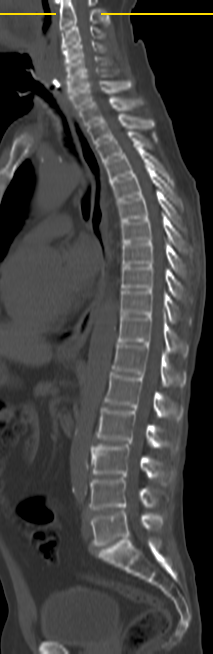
The yellow line on this side view shows where the following axial slice lies.
Level: C2.
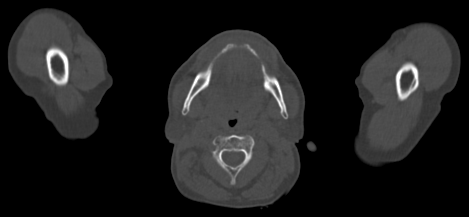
Transverse CT slice, bone window.
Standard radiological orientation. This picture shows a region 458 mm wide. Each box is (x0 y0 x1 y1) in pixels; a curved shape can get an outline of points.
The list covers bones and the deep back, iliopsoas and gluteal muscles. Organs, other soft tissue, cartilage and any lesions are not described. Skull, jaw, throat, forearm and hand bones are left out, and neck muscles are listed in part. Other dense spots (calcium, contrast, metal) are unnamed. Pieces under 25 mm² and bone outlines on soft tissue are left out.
Anatomy:
C2: (212 134 253 184)
Left humerus: (395 61 418 101)
Right humerus: (46 45 69 86)